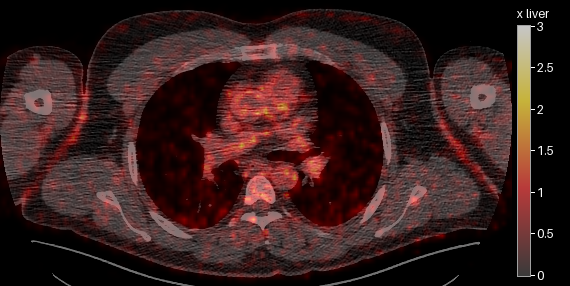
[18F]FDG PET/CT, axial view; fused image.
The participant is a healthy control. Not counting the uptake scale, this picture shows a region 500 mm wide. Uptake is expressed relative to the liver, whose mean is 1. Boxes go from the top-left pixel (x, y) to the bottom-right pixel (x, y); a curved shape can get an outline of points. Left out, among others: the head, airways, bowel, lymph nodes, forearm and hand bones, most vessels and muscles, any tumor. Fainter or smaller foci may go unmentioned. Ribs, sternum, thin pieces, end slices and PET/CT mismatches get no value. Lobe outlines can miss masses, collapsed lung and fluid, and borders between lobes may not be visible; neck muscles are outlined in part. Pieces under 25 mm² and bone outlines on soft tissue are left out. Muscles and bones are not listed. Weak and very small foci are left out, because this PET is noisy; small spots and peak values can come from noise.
Thoracic level.
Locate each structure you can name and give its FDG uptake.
Outlined structures:
Left lower lobe: (290, 173) to (372, 225); mean uptake 0.3 times the liver's
Right lower lobe: (152, 171) to (241, 227); mean uptake 0.4 times the liver's
Left upper lobe: (305, 62) to (383, 190); mean uptake 0.2 times the liver's
Right upper lobe: (138, 63) to (238, 196) and (210, 169) to (217, 173); mean uptake 0.2 times the liver's
Aorta: (230, 91) to (261, 122) and (272, 163) to (298, 188); mean uptake 0.9 times the liver's
Main pulmonary artery: (263, 69) to (297, 110); mean uptake 0.8 times the liver's
Pulmonary artery: (206, 132) to (256, 165); mean uptake 1.0 times the liver's